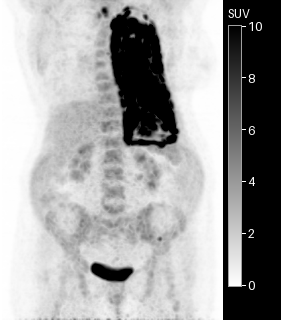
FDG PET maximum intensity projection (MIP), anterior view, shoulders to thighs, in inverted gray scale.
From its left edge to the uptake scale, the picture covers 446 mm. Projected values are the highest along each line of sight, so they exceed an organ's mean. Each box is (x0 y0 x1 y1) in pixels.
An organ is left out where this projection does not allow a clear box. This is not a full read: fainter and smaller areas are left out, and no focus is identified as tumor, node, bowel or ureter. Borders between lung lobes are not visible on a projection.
| Structure | Location | Uptake |
|---|---|---|
| liver | (41 97 137 183) | projected value about SUV 2.7 |
| right kidney | (64 133 99 186) | peak SUV 5.8 in this picture |
| left kidney | (127 140 164 195) | peak SUV 9.6 in this picture |
| urinary bladder | (88 260 134 288) | peak above SUV 10, the top of the scale |
An area of increased uptake lies at the levels from the chest down to the abdomen, left of the midline, covering (97 4 179 148); peak above SUV 10, the top of the scale.
Further areas of uptake project over the abdomen or pelvis at (156 235 162 241); peak SUV 6.7 in this picture.